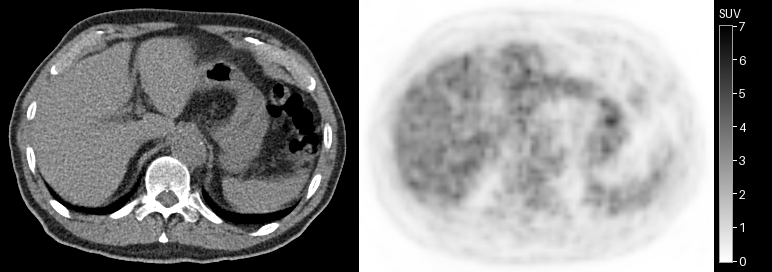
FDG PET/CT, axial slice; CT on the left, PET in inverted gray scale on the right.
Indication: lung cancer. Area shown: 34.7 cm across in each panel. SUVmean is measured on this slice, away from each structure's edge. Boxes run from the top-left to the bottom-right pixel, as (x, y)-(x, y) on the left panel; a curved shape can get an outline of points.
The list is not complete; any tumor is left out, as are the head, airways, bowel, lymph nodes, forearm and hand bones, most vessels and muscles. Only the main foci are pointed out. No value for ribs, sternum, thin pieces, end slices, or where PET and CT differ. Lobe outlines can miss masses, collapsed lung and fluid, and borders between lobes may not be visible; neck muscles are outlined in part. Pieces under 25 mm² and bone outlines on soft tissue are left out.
Level of the lung bases and upper abdomen.
The liver is at (33, 37)-(199, 206), mean SUV 3.0. The lower lobe of the left lung is at (214, 208)-(290, 223). Lower lobe of the right lung: (103, 191)-(133, 212). Spleen (221, 173)-(308, 212): mean SUV 2.4, below the liver. Stomach with its contents, (197, 60)-(270, 172), mean SUV 2.3; in or next to it: SUV up to 5.4 here. The aorta is at (170, 130)-(206, 166), mean SUV 2.4, below the liver. The IVC is at (138, 128)-(159, 141). Left paraspinal muscles (170, 219)-(240, 247): mean SUV 1.0. Right paraspinal muscles (83, 216)-(160, 241): mean SUV 0.9. Vertebrae (parts of two levels), (137, 157)-(197, 221) and (160, 234)-(166, 241), mean SUV 2.6. The right ribs are at (52, 65)-(56, 73) and (27, 102)-(36, 118) and (27, 147)-(34, 170) and (110, 195)-(144, 218) and (50, 200)-(68, 216). Left ribs: (309, 82)-(314, 89) and (324, 123)-(331, 146) and (307, 174)-(320, 196) and outline (192, 194) (197, 194) (203, 205) (222, 221) (215, 223) (193, 207) (190, 203) and (254, 224)-(279, 235).